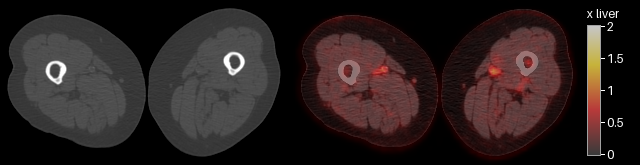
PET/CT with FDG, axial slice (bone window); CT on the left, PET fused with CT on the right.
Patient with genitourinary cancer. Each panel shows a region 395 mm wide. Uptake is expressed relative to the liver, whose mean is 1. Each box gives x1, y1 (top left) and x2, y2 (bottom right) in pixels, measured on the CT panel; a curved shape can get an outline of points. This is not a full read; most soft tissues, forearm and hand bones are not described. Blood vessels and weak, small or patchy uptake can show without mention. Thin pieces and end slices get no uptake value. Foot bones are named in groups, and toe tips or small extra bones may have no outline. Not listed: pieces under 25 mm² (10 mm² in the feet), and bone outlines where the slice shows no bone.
Thighs.
| Structure | Location | Uptake |
|---|---|---|
| left femur | x1=223 y1=51 x2=244 y2=75 | about 0.3 x liver |
| right femur | x1=45 y1=60 x2=66 y2=84 | about 0.2 x liver |